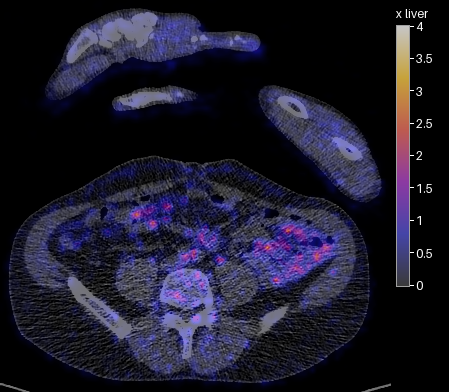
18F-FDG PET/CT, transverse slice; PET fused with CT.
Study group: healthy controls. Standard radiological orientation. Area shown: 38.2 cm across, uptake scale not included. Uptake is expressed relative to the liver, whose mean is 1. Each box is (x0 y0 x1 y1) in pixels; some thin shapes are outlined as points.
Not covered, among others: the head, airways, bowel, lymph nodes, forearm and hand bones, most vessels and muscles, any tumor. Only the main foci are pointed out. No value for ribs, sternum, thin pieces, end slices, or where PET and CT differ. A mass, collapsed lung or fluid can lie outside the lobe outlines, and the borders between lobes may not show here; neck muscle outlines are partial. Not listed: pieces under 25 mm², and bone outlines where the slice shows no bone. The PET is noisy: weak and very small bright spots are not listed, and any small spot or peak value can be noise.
Level of the iliac crests.
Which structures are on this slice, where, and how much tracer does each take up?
[{"structure": "left common iliac artery", "location": "(192 248 203 261)"}, {"structure": "right common iliac artery", "location": "(177 245 190 258)"}, {"structure": "left common iliac vein", "location": "(180 259 187 264)"}, {"structure": "inferior vena cava", "location": "(172 259 178 265)"}, {"structure": "left deep back muscles", "location": "(195 324 248 370)", "uptake": "mean uptake 0.3 times the liver's"}, {"structure": "right deep back muscles", "location": "(132 324 180 370)", "uptake": "mean uptake 0.3 times the liver's"}, {"structure": "left psoas", "location": "(217 262 254 306)", "uptake": "mean uptake 0.2 times the liver's"}, {"structure": "right psoas", "location": "(117 259 156 303)", "uptake": "mean uptake 0.1 times the liver's"}, {"structure": "left ilium", "location": "(258 307 287 332)"}, {"structure": "right ilium", "location": "outline 69,276 76,277 87,291 130,324 130,332 125,337 118,337 85,304 80,303 67,284", "uptake": "mean uptake 0.2 times the liver's"}, {"structure": "vertebra", "location": "(160 268 214 358)", "uptake": "mean uptake 0.8 times the liver's"}]